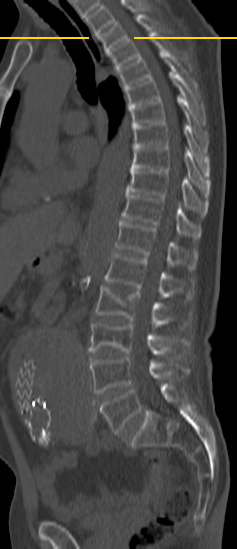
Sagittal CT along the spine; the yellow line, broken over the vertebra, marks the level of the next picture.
The line crosses the T3 vertebral body.
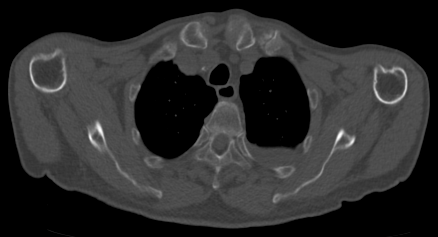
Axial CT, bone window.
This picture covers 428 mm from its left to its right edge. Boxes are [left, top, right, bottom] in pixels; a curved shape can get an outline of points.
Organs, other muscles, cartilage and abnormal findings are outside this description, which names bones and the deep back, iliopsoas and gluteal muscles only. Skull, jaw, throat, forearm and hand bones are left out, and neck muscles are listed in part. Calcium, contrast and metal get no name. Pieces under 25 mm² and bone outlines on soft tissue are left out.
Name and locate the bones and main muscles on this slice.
The T3 vertebra is at [207, 102, 242, 135] and [213, 178, 218, 188]. The part of T4 is at outline 212,135 215,135 211,147 216,155 226,151 231,138 249,168 244,169 230,161 216,172 208,161 192,158. The left 1st rib is at [267, 34, 291, 57]. The left 2nd rib is at [308, 91, 317, 109]. Left 3rd rib at [303, 136, 311, 151]. The left 4th rib is at [274, 165, 293, 176] and [238, 132, 252, 158]. The right 1st rib is at [153, 46, 175, 61]. Right 2nd rib at [130, 85, 139, 101]. Right 3rd rib: [132, 129, 139, 142]. Right 4th rib: [145, 156, 162, 167] and [196, 128, 207, 144]. Left clavicle: [236, 23, 256, 50]. Right clavicle: [179, 22, 207, 48]. Left humerus: [373, 65, 407, 104]. Right humerus at [29, 49, 66, 93]. The left scapula is at outline 340,129 354,137 350,147 335,152 320,176 293,197 274,202 277,191 295,190 320,171. The right scapula is at outline 97,120 119,168 126,168 128,176 138,179 141,184 154,185 155,189 161,190 159,197 148,192 140,197 133,189 129,190 112,159 92,146 88,127. The left deep back muscles are at [221, 165, 249, 186]. The right deep back muscles are at [181, 162, 212, 189].